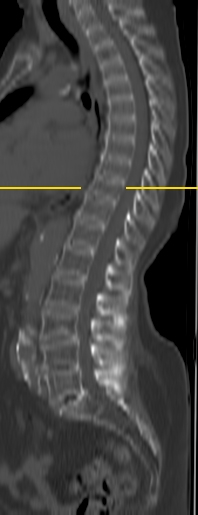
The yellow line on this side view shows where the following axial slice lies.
Level: T10.
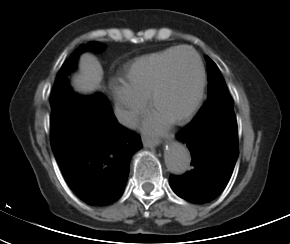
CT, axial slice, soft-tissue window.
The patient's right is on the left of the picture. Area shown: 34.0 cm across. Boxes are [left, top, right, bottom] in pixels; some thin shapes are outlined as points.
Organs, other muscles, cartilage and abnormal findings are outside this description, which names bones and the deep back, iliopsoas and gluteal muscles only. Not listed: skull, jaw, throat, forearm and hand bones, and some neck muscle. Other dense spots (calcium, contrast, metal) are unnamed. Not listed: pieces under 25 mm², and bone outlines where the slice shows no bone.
| Structure | Location |
|---|---|
| part of T9 | [136, 194, 162, 208] |
| T10 vertebra | [133, 152, 162, 194] |
| left 6th rib | [216, 59, 227, 72] |
| left 7th rib | [229, 85, 238, 101] |
| left 8th rib | [237, 116, 241, 136] |
| left 9th rib | [214, 165, 238, 205] |
| left 10th rib | [163, 180, 183, 203] |
| right 6th rib | [54, 59, 63, 69] |
| right 7th rib | [43, 84, 49, 99] |
| right 8th rib | [44, 115, 49, 133] |
| right 9th rib | [53, 160, 87, 208] |
| right 10th rib | [122, 180, 133, 200] |
| left deep back muscles | [151, 202, 191, 220] |
| right deep back muscles | [107, 201, 141, 219] |